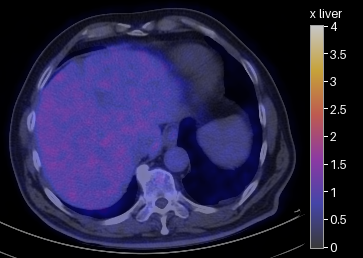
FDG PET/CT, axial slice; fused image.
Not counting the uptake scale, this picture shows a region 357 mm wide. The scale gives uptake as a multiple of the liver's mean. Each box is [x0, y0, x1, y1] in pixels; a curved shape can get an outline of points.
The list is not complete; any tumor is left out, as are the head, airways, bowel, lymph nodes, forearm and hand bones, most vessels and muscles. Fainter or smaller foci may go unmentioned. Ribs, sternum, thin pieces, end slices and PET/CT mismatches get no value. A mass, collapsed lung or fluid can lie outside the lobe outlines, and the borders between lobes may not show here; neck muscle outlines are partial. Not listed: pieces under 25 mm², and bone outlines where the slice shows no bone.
Level of the lung bases and upper abdomen.
| Structure | Location | Uptake |
|---|---|---|
| liver | [35, 51, 175, 207] | mean uptake on this slice 1.0 times the whole liver's mean |
| lower lobe of the left lung | outline 234,98 256,99 261,142 255,173 237,196 204,205 186,190 183,182 192,171 192,163 190,154 177,143 180,127 185,118 191,118 196,129 191,137 193,141 205,153 210,165 226,168 229,175 244,162 255,165 252,122 248,113 | about 0.3 x liver |
| lower lobe of the right lung | outline 134,179 133,201 127,210 118,215 95,217 81,214 72,208 85,211 109,208 124,196 | - |
| middle lobe of the right lung | [79, 48, 91, 52] | - |
| upper lobe of the left lung | outline 206,38 219,44 243,67 251,81 255,97 227,96 226,56 | about 0.1 x liver |
| spleen | [203, 116, 242, 155] | - |
| heart muscle | [191, 61, 220, 102] | - |
| right ventricle | [170, 46, 207, 76] | - |
| aorta | [163, 147, 188, 171] | about 0.7 x liver |
| IVC | [134, 139, 150, 156] | about 0.8 x liver |
| left paraspinal muscles | [168, 213, 214, 231] | about 0.3 x liver |
| right paraspinal muscles | [117, 217, 159, 233] | about 0.4 x liver |
| sternum | [131, 30, 143, 34] | - |
| vertebrae (parts of two levels) | [136, 169, 187, 221] and [161, 216, 167, 234] | about 0.7 x liver |
| right ribs | [38, 68, 50, 89] and [28, 112, 34, 131] and [33, 151, 40, 170] and [44, 189, 69, 214] and outline 140,197 143,199 143,204 128,217 112,224 103,223 128,211 | - |
| left ribs | [243, 61, 257, 83] and [259, 104, 264, 125] and [259, 142, 266, 164] and [234, 181, 257, 208] and outline 179,193 194,204 210,207 215,210 212,212 194,210 190,204 184,203 179,199 | - |